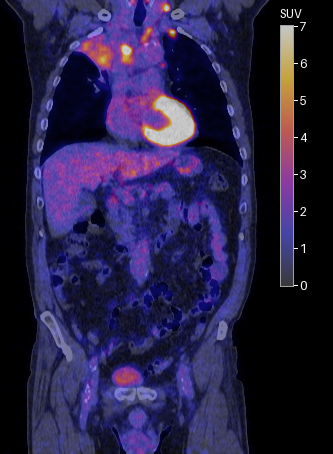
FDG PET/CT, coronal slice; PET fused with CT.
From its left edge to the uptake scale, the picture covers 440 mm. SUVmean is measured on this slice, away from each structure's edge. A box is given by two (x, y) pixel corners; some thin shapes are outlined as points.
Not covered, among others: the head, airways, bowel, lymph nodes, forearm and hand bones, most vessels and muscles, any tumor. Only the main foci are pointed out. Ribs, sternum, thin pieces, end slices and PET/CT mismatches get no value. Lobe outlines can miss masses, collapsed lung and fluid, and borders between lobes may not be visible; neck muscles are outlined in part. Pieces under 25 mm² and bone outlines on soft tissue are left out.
The plane lies in the middle of the trunk.
The urinary bladder is at (112, 366)-(141, 385), peak SUV 4.3 in this picture. The gallbladder is at (78, 191)-(94, 215), SUVmean 1.3. Liver, (43, 144)-(178, 237), SUVmean 2.3. The left lower lobe is at outline (227, 116) (241, 164) (228, 153) (211, 145) (187, 145) (192, 141) (199, 141) (202, 135) (205, 134) (203, 129) (214, 120) (220, 120), SUVmean 0.2. Right lower lobe, (40, 92)-(105, 164), SUVmean 0.3. Right middle lobe (55, 66)-(110, 110): SUVmean 0.5. Left upper lobe, (163, 34)-(228, 134), SUVmean 0.5 outside the focus. Right upper lobe: (64, 53)-(96, 68) and (102, 71)-(106, 82). Pancreas (109, 210)-(133, 241) and (153, 184)-(174, 198): SUVmean 1.4. Stomach (175, 154)-(202, 177): SUVmean 2.2. Left thyroid lobe, (143, 4)-(155, 27), SUVmean 1.8. Right thyroid lobe, (122, 2)-(135, 29), SUVmean 1.7. The myocardium is at outline (163, 101) (176, 103) (193, 120) (195, 134) (190, 142) (178, 147) (158, 147) (145, 140) (145, 129) (151, 137) (158, 141) (177, 141) (184, 137) (188, 130) (188, 124) (180, 113) (171, 108) (160, 108) (159, 105), above SUV 7, the top of the scale. The left atrium is at (130, 98)-(158, 127), SUVmean 2.6. The right atrium is at (106, 99)-(140, 142), SUVmean 2.1. Left ventricle (146, 107)-(187, 140): above SUV 7, the top of the scale. Aorta, (130, 238)-(149, 282) and (132, 47)-(163, 67), SUVmean 1.9. The left external iliac or femoral artery is at (179, 364)-(192, 397), SUVmean 1.8. Right external iliac or femoral artery: (90, 356)-(96, 370). Right femoral artery at (82, 388)-(88, 400). Left external iliac or femoral vein at (177, 373)-(183, 395). The right external iliac or femoral vein is at (90, 368)-(98, 399), SUVmean 1.5. Inferior vena cava at (115, 139)-(129, 151). The portal and splenic vein is at (114, 188)-(133, 203) and (103, 173)-(110, 181) and (150, 193)-(157, 198), SUVmean 2.0. Pulmonary artery (126, 69)-(160, 91): SUVmean 1.9. Right gluteus minimus at (45, 328)-(53, 357). The left iliopsoas is at (192, 332)-(218, 389), SUVmean 0.7. Right iliopsoas, (62, 330)-(89, 402), SUVmean 0.8. Left pubic bone near the pubic tubercle (136, 386)-(156, 399): SUVmean 1.0. Left ilium, (218, 321)-(226, 339), SUVmean 0.7. The right ilium is at outline (43, 311) (49, 311) (52, 315) (59, 330) (59, 335) (70, 351) (69, 359) (62, 352) (62, 349) (57, 346) (48, 326) (43, 322) (40, 316), SUVmean 0.6. Right pubic bone, (114, 386)-(135, 399), SUVmean 1.0. Left clavicle, (171, 9)-(183, 20), SUVmean 0.5. The right clavicle is at (98, 9)-(110, 20), SUVmean 0.9. Right ribs: (87, 28)-(101, 37) and (69, 41)-(78, 48) and (60, 58)-(67, 65) and (53, 77)-(59, 85) and (46, 99)-(51, 110) and (41, 118)-(47, 128) and (37, 141)-(42, 151) and (34, 167)-(39, 177) and (37, 197)-(42, 207). Left ribs: (177, 28)-(191, 38) and (201, 45)-(209, 53) and (212, 62)-(218, 72) and (219, 81)-(226, 91) and (227, 105)-(232, 115) and (233, 128)-(239, 138) and (240, 148)-(245, 158) and (242, 174)-(246, 185) and (240, 203)-(245, 211) and (238, 233)-(242, 239).
Increased uptake in or close to the urinary bladder lies at (117, 379)-(120, 382); peak SUV 4.3 in this picture.
Focal uptake in the chest, right of the midline, next to the aorta, at (119, 43)-(133, 65): peak above SUV 7, the top of the scale. A focus of increased uptake lies in the lower neck, left of the midline, at (159, 2)-(169, 12); peak above SUV 7, the top of the scale. There is a focus of increased uptake at the edge of the left upper lobe (peak above SUV 7, the top of the scale), at (167, 28)-(175, 38). A focus of increased uptake lies in the chest, right of the midline, next to the right upper lobe, at (80, 39)-(113, 67); peak SUV 6.1 in this picture. There is a focus of increased uptake in the chest, near the midline, next to the left thyroid lobe (peak SUV 5.9 in this picture), at (140, 26)-(152, 44). There is a focus of increased uptake in the chest, left of the midline, next to the pulmonary artery (peak SUV 4.7 in this picture), at (156, 90)-(164, 95).